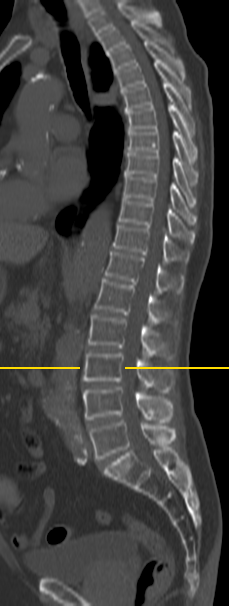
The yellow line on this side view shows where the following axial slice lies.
The line crosses the L3 vertebral body.
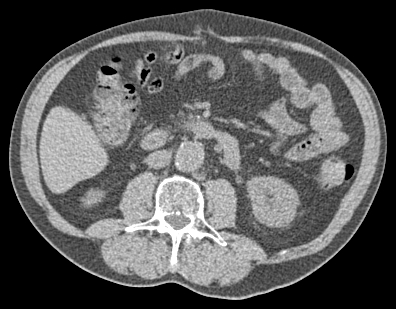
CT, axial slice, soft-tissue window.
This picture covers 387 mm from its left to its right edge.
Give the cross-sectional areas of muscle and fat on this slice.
Visceral fat: 272 cm², mean density -97 HU
Subcutaneous fat: 115 cm²
Skeletal muscle: 162 cm², mean density 35 HU